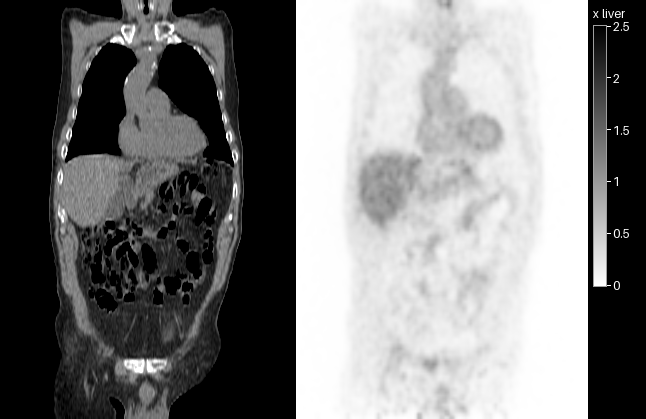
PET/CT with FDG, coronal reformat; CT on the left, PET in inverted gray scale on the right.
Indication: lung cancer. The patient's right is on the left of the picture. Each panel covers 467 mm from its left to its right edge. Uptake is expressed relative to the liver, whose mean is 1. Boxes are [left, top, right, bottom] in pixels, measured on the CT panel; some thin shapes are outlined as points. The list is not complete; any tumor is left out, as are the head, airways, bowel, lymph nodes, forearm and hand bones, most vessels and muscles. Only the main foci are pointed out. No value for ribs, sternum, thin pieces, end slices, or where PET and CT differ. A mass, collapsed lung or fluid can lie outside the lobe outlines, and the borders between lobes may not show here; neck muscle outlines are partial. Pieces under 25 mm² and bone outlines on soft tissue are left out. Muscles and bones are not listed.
The plane lies in the front part of the trunk.
On this slice:
- Gallbladder: [102, 197, 123, 221]; mean uptake 0.5 times the liver's
- Liver: [63, 153, 134, 227]; mean uptake on this slice 1.0 times the whole liver's mean
- Left lower lobe: [209, 144, 220, 149]
- Right lower lobe: [66, 150, 103, 158]
- Right middle lobe: [69, 106, 125, 152]; mean uptake 0.2 times the liver's
- Left upper lobe: [159, 44, 232, 165]; mean uptake 0.2 times the liver's
- Right upper lobe: [79, 44, 135, 108]; mean uptake 0.2 times the liver's
- Pancreas: [141, 191, 153, 208]
- Stomach: [135, 159, 178, 196]; mean uptake 0.6 times the liver's
- Right thyroid lobe: [141, 19, 145, 24]
- Myocardium: outline 168,116 190,116 191,119 194,119 201,128 202,133 205,134 204,149 201,152 197,152 196,155 182,155 181,158 180,155 173,155 172,152 164,149 158,137 158,128; mean uptake 0.8 times the liver's
- Right atrium: [116, 113, 140, 155]; mean uptake 0.7 times the liver's
- Left ventricle: [169, 122, 200, 152]; mean uptake 0.7 times the liver's
- Right ventricle: [138, 106, 178, 158]; mean uptake 0.6 times the liver's
- Aorta: [124, 56, 155, 124]; mean uptake 0.7 times the liver's
- Pulmonary artery: [145, 88, 169, 108]; mean uptake 0.7 times the liver's